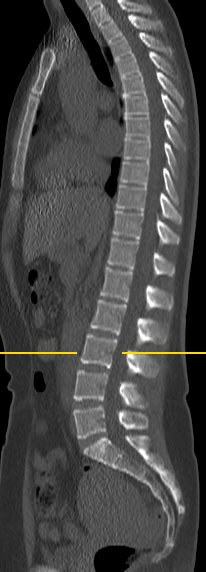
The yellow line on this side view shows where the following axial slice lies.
The line runs through the body of L3.
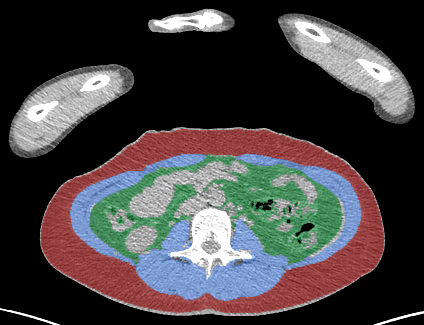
Transverse CT slice, soft-tissue window, with three tissues tinted.
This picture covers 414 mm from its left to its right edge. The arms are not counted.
Cross-sectional areas at the third lumbar vertebra:
Green: visceral fat, 97 cm²
Red: subcutaneous fat, 177 cm²
Blue: skeletal muscle, 111 cm²